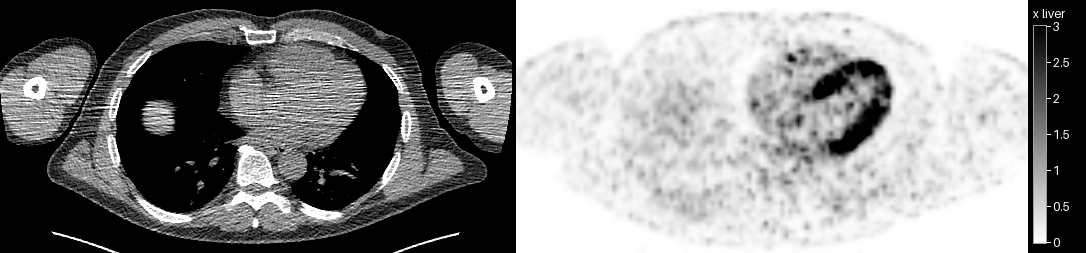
[18F]FDG PET/CT, transverse slice; left: CT; right: PET, darker meaning more uptake.
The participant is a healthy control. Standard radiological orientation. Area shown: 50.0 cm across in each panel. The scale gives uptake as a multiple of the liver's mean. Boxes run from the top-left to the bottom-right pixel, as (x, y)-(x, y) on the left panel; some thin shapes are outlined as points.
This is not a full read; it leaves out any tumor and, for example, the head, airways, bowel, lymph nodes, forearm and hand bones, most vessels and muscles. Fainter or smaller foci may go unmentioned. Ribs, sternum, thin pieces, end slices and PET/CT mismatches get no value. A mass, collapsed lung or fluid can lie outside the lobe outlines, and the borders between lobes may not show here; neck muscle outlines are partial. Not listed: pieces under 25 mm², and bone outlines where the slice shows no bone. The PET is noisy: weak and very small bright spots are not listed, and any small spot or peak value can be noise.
The slice passes through the chest.
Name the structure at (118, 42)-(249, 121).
Middle lobe of the right lung, about 0.4 x liver.
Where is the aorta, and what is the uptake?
At (279, 151)-(307, 181) and (264, 92)-(275, 107); about 1.0 x liver.
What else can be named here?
Right ribs: (127, 53)-(150, 75) and (109, 91)-(120, 119) and (109, 137)-(119, 166) and outline (140, 200) (166, 213) (189, 215) (193, 218) (188, 221) (164, 221) (149, 212)
Lower lobe of the left lung: (292, 142)-(392, 210); about 0.5 x liver
Right ventricle: (263, 45)-(334, 89); about 1.1 x liver
Left ribs: (385, 66)-(400, 89) and (401, 113)-(410, 141) and (380, 156)-(399, 189) and (301, 203)-(339, 218)
Heart muscle: outline (335, 60) (344, 60) (359, 68) (365, 83) (364, 99) (344, 132) (333, 141) (318, 144) (311, 136) (330, 131) (351, 107) (355, 93) (351, 73) (337, 69) (324, 76) (308, 92) (288, 90) (320, 66); above the display maximum of 3 x liver
Lower lobe of the right lung: (116, 110)-(240, 212); about 0.5 x liver
Vertebrae (parts of two levels): (238, 146)-(273, 187) and (223, 191)-(290, 212) and (254, 219)-(257, 226); about 0.7 x liver
Sternum: (244, 29)-(276, 43)
Left humerus: (473, 77)-(494, 101); about 0.2 x liver
Liver: (156, 116)-(163, 123)
Upper lobe of the left lung: (342, 50)-(400, 147); about 0.6 x liver
Left atrium: (251, 114)-(310, 145); about 1.0 x liver
Right atrium: (228, 70)-(263, 124); about 1.0 x liver
Right humerus: (23, 77)-(46, 99); about 0.3 x liver
Right paraspinal muscles: (208, 205)-(251, 227); about 0.2 x liver
Left ventricle: (283, 70)-(354, 135); about 1.2 x liver
Left paraspinal muscles: (261, 205)-(303, 229); about 0.2 x liver